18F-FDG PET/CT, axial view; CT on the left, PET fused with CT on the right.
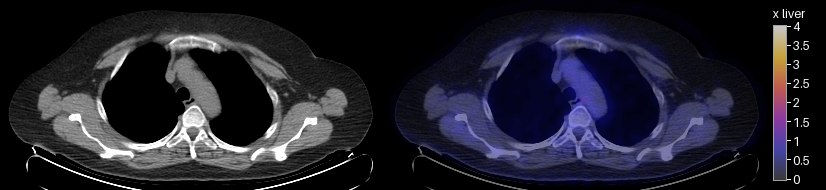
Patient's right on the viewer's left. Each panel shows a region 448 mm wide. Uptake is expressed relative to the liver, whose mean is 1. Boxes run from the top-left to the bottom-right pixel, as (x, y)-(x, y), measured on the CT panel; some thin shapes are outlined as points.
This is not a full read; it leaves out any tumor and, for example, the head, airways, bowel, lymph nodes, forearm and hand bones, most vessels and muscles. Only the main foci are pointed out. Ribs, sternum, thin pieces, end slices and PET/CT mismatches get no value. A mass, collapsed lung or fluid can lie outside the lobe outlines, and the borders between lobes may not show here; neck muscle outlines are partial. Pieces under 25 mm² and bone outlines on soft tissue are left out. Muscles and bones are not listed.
Chest.
[{"structure": "left upper lobe", "location": "(193, 51)-(271, 144)", "uptake": "mean uptake 0.2 times the liver's"}, {"structure": "right upper lobe", "location": "(103, 45)-(183, 142)", "uptake": "mean uptake 0.3 times the liver's"}, {"structure": "aorta", "location": "(193, 80)-(219, 115)"}]